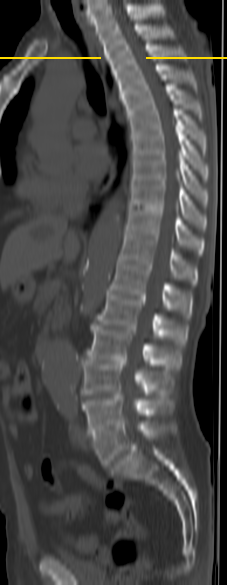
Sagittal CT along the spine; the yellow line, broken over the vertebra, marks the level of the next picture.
The line crosses the T3 vertebral body.
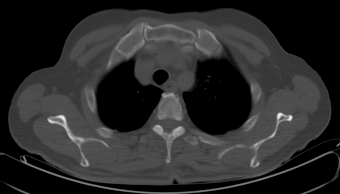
Transverse CT slice, bone window.
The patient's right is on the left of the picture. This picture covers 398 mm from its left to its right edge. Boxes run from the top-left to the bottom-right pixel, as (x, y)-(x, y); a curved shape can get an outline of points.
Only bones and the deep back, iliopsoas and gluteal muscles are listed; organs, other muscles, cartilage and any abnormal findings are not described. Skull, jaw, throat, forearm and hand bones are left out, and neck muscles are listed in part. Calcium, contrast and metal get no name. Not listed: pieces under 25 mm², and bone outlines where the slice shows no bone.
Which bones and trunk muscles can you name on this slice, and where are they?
The T3 vertebra is at (157, 94)-(181, 120) and outline (154, 126) (161, 128) (165, 133) (177, 132) (183, 129) (183, 132) (171, 142) (169, 161) (166, 161) (168, 155) (166, 142) (162, 136) (153, 130). Part of T4: (187, 137)-(197, 144) and (174, 127)-(182, 131). Left rib 1 at (208, 40)-(220, 55). The left rib 2 is at (251, 81)-(260, 101). Left rib 3 at (243, 115)-(257, 131). The left rib 4 is at (198, 134)-(218, 144). The right rib 1 is at (107, 46)-(132, 69). The right rib 2 is at (86, 90)-(95, 112). The right rib 3 is at (98, 128)-(112, 137). Sternum: (143, 23)-(195, 43). Left clavicle at (182, 45)-(192, 51). The right clavicle is at (145, 44)-(152, 48). Left scapula at outline (279, 112) (292, 117) (290, 120) (282, 121) (274, 135) (260, 145) (257, 150) (256, 166) (251, 165) (253, 151) (248, 146) (233, 147) (220, 156) (228, 147) (237, 144) (249, 146) (269, 136) (275, 128) (276, 115). The right scapula is at outline (57, 114) (64, 115) (75, 134) (95, 137) (106, 144) (96, 140) (82, 144) (81, 149) (88, 165) (81, 164) (80, 151) (65, 130) (59, 124) (48, 121) (50, 116). The left paraspinal muscles are at (173, 138)-(197, 158). Right paraspinal muscles at (138, 135)-(164, 158).